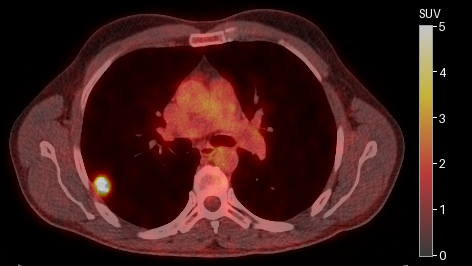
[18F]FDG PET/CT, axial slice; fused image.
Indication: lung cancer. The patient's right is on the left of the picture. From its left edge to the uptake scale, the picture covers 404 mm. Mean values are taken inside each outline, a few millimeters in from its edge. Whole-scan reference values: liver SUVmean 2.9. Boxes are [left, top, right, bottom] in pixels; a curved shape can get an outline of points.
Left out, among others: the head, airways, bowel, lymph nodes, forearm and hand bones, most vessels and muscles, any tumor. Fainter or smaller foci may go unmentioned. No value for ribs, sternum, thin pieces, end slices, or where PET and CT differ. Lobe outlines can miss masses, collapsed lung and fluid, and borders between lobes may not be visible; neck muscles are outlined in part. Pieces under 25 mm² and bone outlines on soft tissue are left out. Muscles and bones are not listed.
Chest.
[{"structure": "left lower lobe", "location": "[232, 148, 330, 220]", "uptake": "SUVmean about 0.5, well below the liver"}, {"structure": "right lower lobe", "location": "[106, 148, 199, 226]", "uptake": "SUVmean about 0.4, well below the liver"}, {"structure": "left upper lobe", "location": "[205, 42, 336, 169]", "uptake": "SUVmean about 0.4, well below the liver"}, {"structure": "right upper lobe", "location": "[81, 47, 202, 200]", "uptake": "SUVmean about 0.5, well below the liver"}, {"structure": "aorta", "location": "[175, 81, 207, 111] and [214, 147, 237, 171]", "uptake": "SUVmean about 2.2, below the liver"}, {"structure": "pulmonary artery", "location": "outline 217,76 230,82 239,117 264,142 264,149 259,154 241,146 236,138 220,129 193,137 177,134 178,127 205,109 211,95 211,81", "uptake": "SUVmean about 2.0, below the liver"}]
Focal uptake in the right lung field, in or next to the right upper lobe, at [96, 177, 108, 193]: peak over SUV 5, where the scale ends.